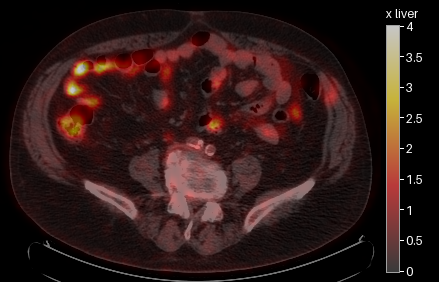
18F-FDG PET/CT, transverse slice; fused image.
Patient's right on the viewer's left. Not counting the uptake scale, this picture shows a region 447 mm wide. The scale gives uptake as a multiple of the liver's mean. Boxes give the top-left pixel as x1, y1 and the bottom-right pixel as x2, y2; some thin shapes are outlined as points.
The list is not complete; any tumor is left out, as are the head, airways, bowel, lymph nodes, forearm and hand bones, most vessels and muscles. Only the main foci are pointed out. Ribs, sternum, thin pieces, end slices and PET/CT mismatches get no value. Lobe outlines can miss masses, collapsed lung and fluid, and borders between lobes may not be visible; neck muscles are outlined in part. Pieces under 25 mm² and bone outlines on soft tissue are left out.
Level of the iliac crests.
The left common iliac artery is at x1=205 y1=145 x2=215 y2=155. Right common iliac artery: x1=187 y1=138 x2=202 y2=148. Right common iliac vein at x1=168 y1=143 x2=186 y2=149. Left deep back muscles, x1=195 y1=222 x2=240 y2=253, mean uptake 0.3 times the liver's. Right deep back muscles, x1=139 y1=210 x2=182 y2=249, mean uptake 0.3 times the liver's. The left gluteus medius is at x1=261 y1=206 x2=300 y2=225. The right gluteus medius is at x1=95 y1=201 x2=117 y2=214. Left psoas x1=231 y1=157 x2=259 y2=192: mean uptake 0.3 times the liver's. Right psoas x1=130 y1=152 x2=159 y2=189: mean uptake 0.3 times the liver's. Left ilium, outline 310,179 314,181 313,185 300,198 277,206 249,231 245,229 245,220 253,208, mean uptake 0.5 times the liver's. Right ilium, outline 86,181 129,200 136,210 135,217 131,218 92,193 85,187, mean uptake 0.4 times the liver's. Vertebrae (parts of two levels): outline 184,184 189,190 206,193 209,196 184,194 184,202 179,203 173,212 169,212 167,210 171,199 169,191 178,193 178,187 and x1=153 y1=194 x2=162 y2=197 and x1=207 y1=202 x2=222 y2=220 and x1=175 y1=203 x2=188 y2=217 and x1=202 y1=209 x2=214 y2=221 and x1=185 y1=223 x2=191 y2=238.
There is also increased uptake at x1=61 y1=117 x2=81 y2=135, x1=74 y1=62 x2=88 y2=75, x1=67 y1=81 x2=81 y2=95, x1=95 y1=63 x2=114 y2=72, x1=210 y1=121 x2=218 y2=128 and x1=88 y1=99 x2=96 y2=104 (brightest of these: peak above 4 times the liver's mean, the top of the scale), outside the named organs.